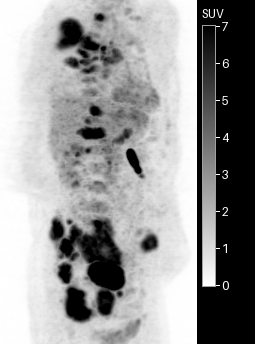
FDG PET maximum intensity projection (MIP), seen from 60° right of the front (right anterior oblique), from the shoulders to the upper thighs; darker means more uptake.
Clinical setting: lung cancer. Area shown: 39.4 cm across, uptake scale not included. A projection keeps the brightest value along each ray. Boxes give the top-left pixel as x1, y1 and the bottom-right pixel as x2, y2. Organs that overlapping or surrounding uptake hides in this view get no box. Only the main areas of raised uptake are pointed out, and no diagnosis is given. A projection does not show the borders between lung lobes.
The heart is at x1=96 y1=59 x2=162 y2=113, peak SUV 4.5 in this picture. Left kidney x1=93 y1=130 x2=126 y2=185: peak SUV 5.5 in this picture. The right kidney is at x1=54 y1=134 x2=93 y2=192, peak SUV 5.3 in this picture.
An area of increased uptake lies at the level of the abdomen, 20 cm left of the midline, covering x1=125 y1=148 x2=145 y2=179; peak over SUV 7, where the scale ends. Increased uptake over the right hip bone covers x1=64 y1=284 x2=95 y2=323 (peak over SUV 7, where the scale ends). Increased uptake over the spine covers x1=75 y1=125 x2=108 y2=139 (peak over SUV 7, where the scale ends). There is a focus of increased uptake over the right hip bone (peak over SUV 7, where the scale ends), at x1=57 y1=237 x2=75 y2=258. Focal uptake over a left rib, at x1=88 y1=104 x2=105 y2=117: peak over SUV 7, where the scale ends. Increased uptake in the chest, near the midline covers x1=63 y1=32 x2=124 y2=80 (peak over SUV 7, where the scale ends).
Further areas of uptake project over the abdomen or pelvis at x1=85 y1=261 x2=126 y2=297; peak over SUV 7, where the scale ends.